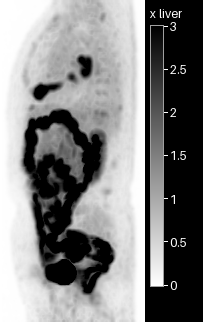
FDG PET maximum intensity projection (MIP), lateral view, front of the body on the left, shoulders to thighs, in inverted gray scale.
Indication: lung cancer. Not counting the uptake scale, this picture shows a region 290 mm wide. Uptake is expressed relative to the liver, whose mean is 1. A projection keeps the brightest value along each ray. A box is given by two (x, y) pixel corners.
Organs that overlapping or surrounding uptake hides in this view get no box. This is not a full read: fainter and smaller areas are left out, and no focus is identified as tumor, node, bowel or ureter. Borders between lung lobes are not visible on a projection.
[{"structure": "bladder", "location": "(39, 240)-(91, 290)", "uptake": "peak above the display maximum of 3 x liver"}, {"structure": "kidney region", "location": "(70, 124)-(106, 187)", "uptake": "peak above the display maximum of 3 x liver"}]
An area of increased uptake lies at the level of the chest, covering (30, 81)-(63, 100); peak above the display maximum of 3 x liver. There is a focus of increased uptake at the level of the chest (peak above the display maximum of 3 x liver), at (76, 54)-(93, 80). Focal uptake at the level of the chest, at (65, 71)-(78, 84): up to 2.7 x liver.
Further areas of uptake project over the abdomen or pelvis at (22, 109)-(113, 295); peak above the display maximum of 3 x liver.